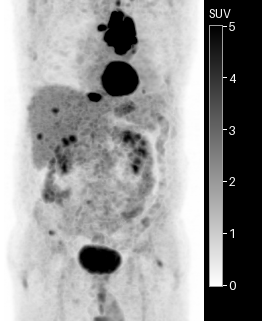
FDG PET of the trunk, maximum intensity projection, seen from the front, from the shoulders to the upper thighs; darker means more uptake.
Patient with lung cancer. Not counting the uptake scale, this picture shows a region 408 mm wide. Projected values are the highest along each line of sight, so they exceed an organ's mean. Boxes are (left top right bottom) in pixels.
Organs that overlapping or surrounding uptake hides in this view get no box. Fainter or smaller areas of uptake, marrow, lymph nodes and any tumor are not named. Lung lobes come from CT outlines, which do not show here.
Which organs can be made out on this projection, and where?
Visible uptake, head to foot:
- Heart: (74 47 140 100); peak above SUV 5, the top of the scale
- Liver: (29 84 121 176); projected value about SUV 2.3
- Left kidney: (117 127 154 179); peak above SUV 5, the top of the scale
- Right kidney: (46 128 81 180); peak above SUV 5, the top of the scale
Increased uptake in the chest, left of the midline covers (96 7 137 59) (peak above SUV 5, the top of the scale). Focal uptake in the chest, left of the midline, at (114 0 119 6): peak SUV 4.5 in this picture.
Further areas of uptake project over the abdomen or pelvis at (78 245 120 275); peak above SUV 5, the top of the scale.